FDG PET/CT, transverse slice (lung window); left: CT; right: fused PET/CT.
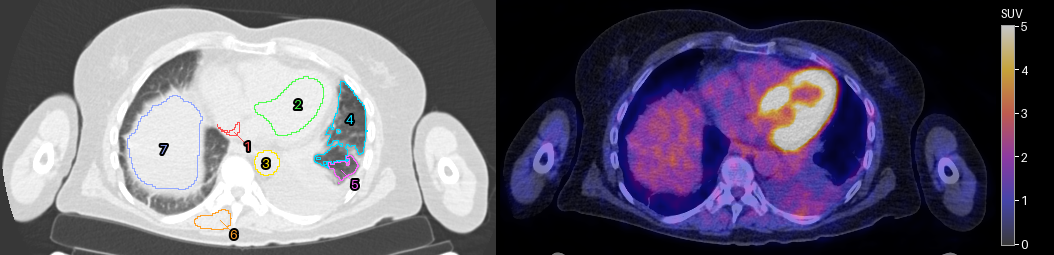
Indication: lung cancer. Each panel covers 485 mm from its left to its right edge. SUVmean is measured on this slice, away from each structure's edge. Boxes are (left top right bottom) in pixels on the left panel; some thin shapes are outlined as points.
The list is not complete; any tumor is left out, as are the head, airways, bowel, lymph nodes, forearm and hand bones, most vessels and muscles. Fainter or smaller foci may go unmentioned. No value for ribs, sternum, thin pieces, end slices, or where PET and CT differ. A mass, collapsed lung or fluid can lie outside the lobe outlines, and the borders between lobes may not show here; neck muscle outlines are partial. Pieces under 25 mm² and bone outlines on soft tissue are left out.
Lower chest and upper abdomen.
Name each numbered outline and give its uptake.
1: inferior vena cava
2: left ventricle, SUVmean 4.3, above the liver
3: aorta, SUVmean 1.9, below the liver
4: left upper lobe, SUVmean 0.6, well below the liver
5: left lower lobe
6: right deep back muscles, SUVmean 1.3
7: liver, SUVmean 2.3
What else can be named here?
Right lower lobe: outline 206,127 213,127 228,141 227,152 219,162 216,180 207,197 187,211 161,214 129,192 118,158 118,136 123,135 125,139 128,169 143,187 154,193 187,195 198,189 203,178 201,159; SUVmean 1.0, below the liver
Right middle lobe: outline 189,50 202,53 190,88 182,92 172,89 163,97 147,103 130,131 120,134 124,115 144,81 164,62; SUVmean 0.5, well below the liver
Myocardium: outline 295,70 322,73 331,82 333,97 327,114 308,137 284,144 277,136 299,132 317,115 324,98 323,84 317,78 303,75 292,80 276,97 257,103 255,99 278,79; above SUV 5, the top of the scale
Left atrium: (241 115 276 138); SUVmean 2.3, similar to the liver
Right atrium: (200 72 245 129); SUVmean 1.6, below the liver
Right ventricle: (224 58 296 100); SUVmean 1.8, below the liver
Left deep back muscles: (240 210 282 231); SUVmean 1.2
Left humerus: (438 157 458 183); SUVmean 0.8
Right humerus: (33 142 53 173); SUVmean 0.9
Sternum: (232 40 270 53)
Vertebrae (parts of two levels): outline 234,158 250,165 253,173 250,192 262,207 262,214 241,198 246,192 242,184 231,185 228,190 233,196 231,200 224,200 213,212 209,209 224,192 223,165 and (232 204 242 220)
Right ribs: (178 42 193 52) and (132 70 151 92) and (117 102 126 121) and (111 129 117 144) and (111 153 117 168) and (120 182 133 203) and outline 218,184 221,185 221,191 207,208 204,207 182,220 163,220 169,216 185,213 202,204
Left ribs: (311 53 328 66) and (345 76 359 92) and (365 99 373 115) and (368 122 374 141) and (363 150 371 169) and (345 181 359 201) and outline 256,184 264,199 278,210 291,215 319,217 310,223 298,223 270,209 267,210 253,191